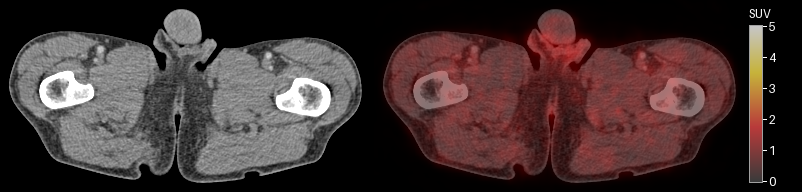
[18F]FDG PET/CT, axial view; left: CT; right: fused PET/CT.
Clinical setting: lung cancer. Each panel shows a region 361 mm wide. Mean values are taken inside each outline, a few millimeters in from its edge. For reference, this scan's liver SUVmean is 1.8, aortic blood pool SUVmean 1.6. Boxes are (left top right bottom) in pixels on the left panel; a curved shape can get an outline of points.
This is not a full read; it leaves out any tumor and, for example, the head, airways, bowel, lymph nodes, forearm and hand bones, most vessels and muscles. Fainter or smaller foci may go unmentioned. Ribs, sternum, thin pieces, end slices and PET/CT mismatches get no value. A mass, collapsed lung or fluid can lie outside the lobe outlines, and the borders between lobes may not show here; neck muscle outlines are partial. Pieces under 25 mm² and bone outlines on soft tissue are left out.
Upper thighs.
Outlined structures:
- Left gluteus maximus: (202 125 309 171); SUVmean 0.7
- Right gluteus maximus: (56 118 141 165); SUVmean 0.7
- Left iliopsoas: (281 74 287 79)
- Left femur: (276 77 330 116); SUVmean 0.6
- Right femur: (39 71 93 108); SUVmean 0.6